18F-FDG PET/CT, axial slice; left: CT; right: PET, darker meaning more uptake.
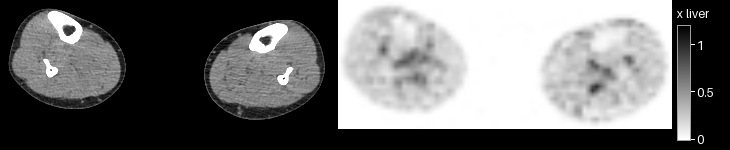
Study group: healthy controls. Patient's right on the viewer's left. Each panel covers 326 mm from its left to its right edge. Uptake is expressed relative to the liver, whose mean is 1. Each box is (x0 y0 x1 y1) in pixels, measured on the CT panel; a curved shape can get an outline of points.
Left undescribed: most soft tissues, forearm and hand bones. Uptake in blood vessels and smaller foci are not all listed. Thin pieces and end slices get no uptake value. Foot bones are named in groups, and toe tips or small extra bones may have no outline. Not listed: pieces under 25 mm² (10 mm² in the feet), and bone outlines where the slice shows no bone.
Lower legs.
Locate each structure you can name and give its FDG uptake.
Structures:
- Left fibula: (277 67 292 84)
- Right fibula: (44 59 57 76)
- Left tibia: (249 23 287 53); mean uptake 0.1 times the liver's
- Right tibia: (48 11 82 43); mean uptake 0.1 times the liver's